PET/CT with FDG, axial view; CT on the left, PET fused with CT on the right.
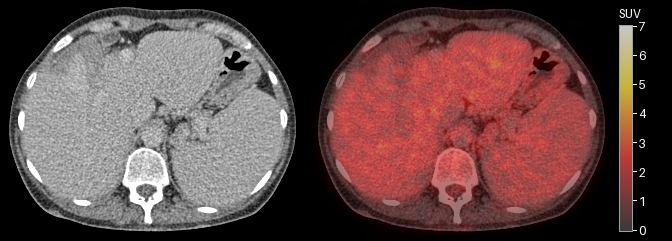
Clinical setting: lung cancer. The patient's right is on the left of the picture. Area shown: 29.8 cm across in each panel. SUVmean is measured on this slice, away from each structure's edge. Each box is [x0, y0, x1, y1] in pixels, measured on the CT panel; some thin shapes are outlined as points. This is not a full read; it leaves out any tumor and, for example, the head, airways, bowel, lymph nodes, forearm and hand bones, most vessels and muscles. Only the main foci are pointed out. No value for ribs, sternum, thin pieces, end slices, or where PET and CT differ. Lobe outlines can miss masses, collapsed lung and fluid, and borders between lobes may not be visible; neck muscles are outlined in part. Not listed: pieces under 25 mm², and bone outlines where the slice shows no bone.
Abdomen.
[{"structure": "liver", "location": "[24, 32, 226, 197]", "uptake": "SUVmean 2.2"}, {"structure": "spleen", "location": "[172, 87, 278, 205]", "uptake": "SUVmean 1.9"}, {"structure": "stomach", "location": "[207, 52, 257, 103]", "uptake": "SUVmean 1.5"}, {"structure": "aorta", "location": "[141, 126, 163, 146]", "uptake": "SUVmean 1.7"}, {"structure": "portal and splenic vein", "location": "[198, 121, 205, 138]"}, {"structure": "left deep back muscles", "location": "[153, 203, 194, 223]", "uptake": "SUVmean 0.7"}, {"structure": "right deep back muscles", "location": "[95, 201, 143, 222]", "uptake": "SUVmean 0.7"}, {"structure": "vertebrae (parts of two levels)", "location": "[124, 149, 168, 197] and [130, 198, 161, 222]", "uptake": "SUVmean 2.2"}, {"structure": "right ribs", "location": "[53, 36, 71, 51] and [27, 73, 35, 88] and [19, 112, 23, 129] and [27, 162, 41, 182] and [75, 201, 91, 205]"}, {"structure": "left ribs", "location": "[269, 72, 277, 83] and [281, 110, 286, 128] and [250, 172, 269, 194] and [198, 207, 214, 212]"}]